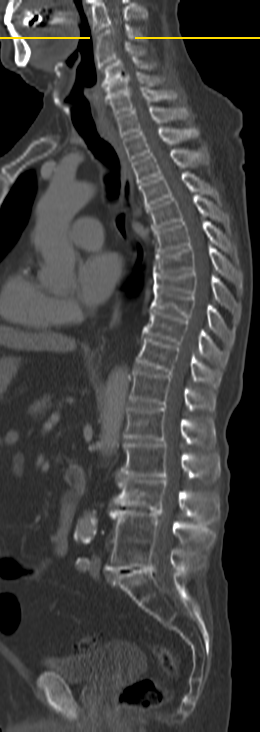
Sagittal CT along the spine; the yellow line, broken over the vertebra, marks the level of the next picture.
The slice is at C3.
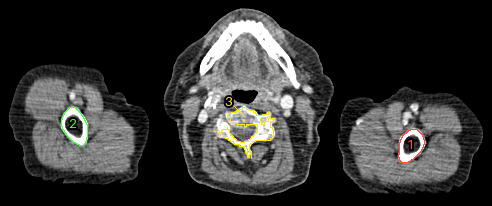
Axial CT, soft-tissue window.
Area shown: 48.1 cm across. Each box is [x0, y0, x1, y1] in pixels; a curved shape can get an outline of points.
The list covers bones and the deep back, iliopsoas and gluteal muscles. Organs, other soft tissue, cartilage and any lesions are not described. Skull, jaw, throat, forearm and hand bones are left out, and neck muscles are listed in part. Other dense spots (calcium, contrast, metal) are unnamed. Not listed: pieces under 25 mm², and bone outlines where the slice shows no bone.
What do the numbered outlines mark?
1: left humerus
2: right humerus
3: C3 vertebra
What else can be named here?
Part of C4: [216, 119, 227, 129]